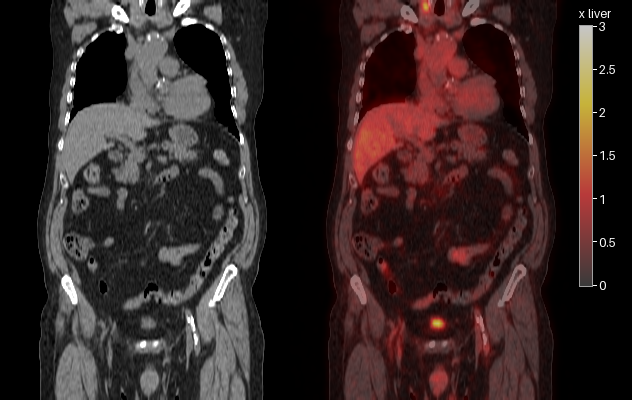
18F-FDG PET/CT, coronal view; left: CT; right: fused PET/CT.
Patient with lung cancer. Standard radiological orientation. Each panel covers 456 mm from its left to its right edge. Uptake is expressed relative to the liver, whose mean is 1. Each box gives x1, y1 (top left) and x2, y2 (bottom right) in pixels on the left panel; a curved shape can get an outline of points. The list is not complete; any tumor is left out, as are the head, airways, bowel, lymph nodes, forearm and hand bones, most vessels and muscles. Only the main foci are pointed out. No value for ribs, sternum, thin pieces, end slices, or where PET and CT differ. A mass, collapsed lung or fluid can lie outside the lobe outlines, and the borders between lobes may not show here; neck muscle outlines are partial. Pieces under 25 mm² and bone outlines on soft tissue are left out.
The plane lies in the middle of the trunk.
Anatomy and uptake:
Bladder: x1=142 y1=319 x2=154 y2=327
Liver: x1=62 y1=103 x2=159 y2=183; here 1.0 times the whole liver's mean
Lower lobe of the left lung: x1=229 y1=122 x2=238 y2=136
Lower lobe of the right lung: x1=70 y1=84 x2=115 y2=118; about 0.3 x liver
Middle lobe of the right lung: x1=75 y1=66 x2=125 y2=93; about 0.2 x liver
Upper lobe of the left lung: x1=174 y1=25 x2=233 y2=124; about 0.2 x liver
Upper lobe of the right lung: x1=77 y1=31 x2=125 y2=74; about 0.2 x liver
Pancreas: x1=115 y1=153 x2=138 y2=183 and x1=161 y1=141 x2=195 y2=161 and x1=151 y1=144 x2=157 y2=149; about 0.5 x liver
Stomach with its contents: x1=169 y1=125 x2=198 y2=146; about 0.5 x liver
Left lobe of the thyroid: x1=149 y1=12 x2=162 y2=24
Right lobe of the thyroid: x1=136 y1=12 x2=148 y2=24
Heart muscle: outline 185,75 198,75 199,78 203,78 211,102 207,111 200,118 191,118 190,121 178,121 177,118 169,118 164,109 173,112 174,116 190,116 191,112 197,112 204,105 203,94 195,80 189,80 188,83 182,83 181,86 172,86 173,81 176,81 177,78 184,78; about 0.4 x liver
Left atrium: x1=163 y1=100 x2=166 y2=105
Right atrium: x1=129 y1=81 x2=154 y2=108; about 0.8 x liver
Left ventricle: x1=164 y1=81 x2=203 y2=115; about 0.7 x liver
Aorta: x1=138 y1=34 x2=167 y2=83; about 0.8 x liver
Left external iliac or femoral artery: outline 186,309 189,309 191,312 196,330 198,331 199,349 195,349 194,346 193,331 185,315
Left external iliac or femoral vein: x1=185 y1=325 x2=192 y2=349
IVC: x1=129 y1=103 x2=144 y2=111
Portal or splenic vein: outline 107,134 124,134 137,150 144,153 145,158 139,161 138,156 133,155 129,147 125,146 121,140 118,140 117,136 107,136 and x1=156 y1=156 x2=165 y2=161
Pulmonary artery: x1=158 y1=59 x2=177 y2=74; about 0.8 x liver
Left gluteus medius: x1=232 y1=291 x2=242 y2=315
Left gluteus minimus: x1=222 y1=284 x2=234 y2=311; about 0.3 x liver
Left iliopsoas muscle: x1=197 y1=275 x2=220 y2=340; about 0.3 x liver
Right iliopsoas muscle: x1=80 y1=297 x2=95 y2=336; about 0.3 x liver
Left iliac bone: outline 228,266 234,266 236,274 226,284 220,299 215,299 213,305 211,305; about 0.3 x liver
Right iliac bone: x1=62 y1=275 x2=76 y2=302; about 0.4 x liver
Right pubic bone near the pubic tubercle: x1=141 y1=344 x2=145 y2=346
Left clavicle: x1=174 y1=0 x2=189 y2=15
Right clavicle: x1=112 y1=6 x2=127 y2=21
Right ribs: x1=110 y1=25 x2=121 y2=33 and x1=92 y1=34 x2=96 y2=40 and x1=77 y1=50 x2=83 y2=55 and x1=71 y1=62 x2=75 y2=71 and x1=70 y1=78 x2=74 y2=86 and x1=67 y1=94 x2=71 y2=102 and x1=64 y1=112 x2=69 y2=124 and x1=59 y1=141 x2=62 y2=149 and x1=60 y1=175 x2=66 y2=183
Left ribs: x1=182 y1=19 x2=195 y2=24 and x1=206 y1=25 x2=213 y2=30 and x1=221 y1=37 x2=225 y2=43 and x1=225 y1=53 x2=229 y2=58 and x1=228 y1=69 x2=231 y2=74 and x1=232 y1=87 x2=235 y2=96 and x1=232 y1=106 x2=236 y2=118 and x1=240 y1=134 x2=243 y2=143 and x1=240 y1=166 x2=244 y2=177
There is a focus of increased uptake in the lower neck, right of the midline, next to the right lobe of the thyroid (up to 2.0 x liver), at x1=134 y1=3 x2=139 y2=11.